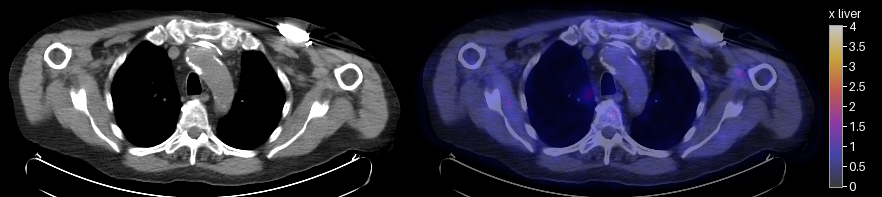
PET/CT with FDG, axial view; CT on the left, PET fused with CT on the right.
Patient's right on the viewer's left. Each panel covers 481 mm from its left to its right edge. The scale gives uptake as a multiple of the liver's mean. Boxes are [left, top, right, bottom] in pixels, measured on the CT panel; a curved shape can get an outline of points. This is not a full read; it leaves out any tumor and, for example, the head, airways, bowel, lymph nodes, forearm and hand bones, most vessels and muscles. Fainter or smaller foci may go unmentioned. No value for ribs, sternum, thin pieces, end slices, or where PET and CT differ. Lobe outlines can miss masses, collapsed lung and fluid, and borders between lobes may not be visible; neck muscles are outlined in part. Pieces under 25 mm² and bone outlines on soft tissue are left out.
Chest.
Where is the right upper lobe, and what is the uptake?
At [112, 42, 181, 146]; mean uptake 0.3 times the liver's.
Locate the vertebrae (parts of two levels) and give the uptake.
At [180, 102, 208, 128] and outline 184,132 192,140 196,140 201,134 204,134 209,143 218,147 220,153 216,153 203,142 187,142 173,151 167,152 166,149 and [187, 143, 201, 163]; mean uptake 0.8 times the liver's.
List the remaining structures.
Right humerus: [45, 42, 71, 69]; mean uptake 0.6 times the liver's
Left humerus: [334, 62, 361, 89]; mean uptake 0.5 times the liver's
Right ribs: [146, 35, 161, 45] and [109, 54, 125, 77] and [107, 95, 112, 111] and [112, 125, 122, 138] and outline 178,126 180,129 178,137 164,149 142,155 130,152 134,148 150,148 161,144 175,132
Aorta: [192, 48, 232, 111]; mean uptake 0.7 times the liver's
Left scapula: outline 316,100 328,102 325,112 311,120 292,141 269,156 269,152 274,147 288,141 303,127
Right clavicle: [168, 21, 186, 42]
Right deep back muscles: [166, 148, 188, 162]; mean uptake 0.4 times the liver's
Right scapula: outline 81,87 85,91 86,107 95,125 105,136 115,141 118,150 97,133 88,116 75,106 70,92 72,88
Left ribs: [250, 44, 260, 53] and [278, 71, 289, 90] and [283, 102, 289, 116] and [269, 128, 280, 142] and outline 209,130 217,139 229,147 251,151 253,155 241,156 225,153 209,137
Left clavicle: [221, 32, 237, 47]
Left deep back muscles: [198, 148, 220, 162]; mean uptake 0.3 times the liver's
Left upper lobe: [217, 51, 284, 149]; mean uptake 0.2 times the liver's
Sternum: [182, 20, 227, 46]